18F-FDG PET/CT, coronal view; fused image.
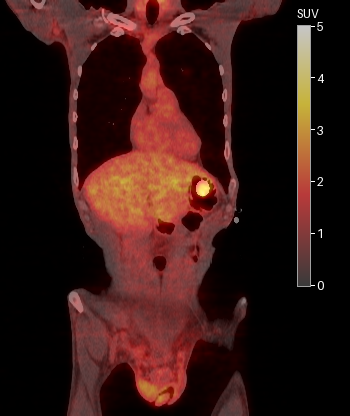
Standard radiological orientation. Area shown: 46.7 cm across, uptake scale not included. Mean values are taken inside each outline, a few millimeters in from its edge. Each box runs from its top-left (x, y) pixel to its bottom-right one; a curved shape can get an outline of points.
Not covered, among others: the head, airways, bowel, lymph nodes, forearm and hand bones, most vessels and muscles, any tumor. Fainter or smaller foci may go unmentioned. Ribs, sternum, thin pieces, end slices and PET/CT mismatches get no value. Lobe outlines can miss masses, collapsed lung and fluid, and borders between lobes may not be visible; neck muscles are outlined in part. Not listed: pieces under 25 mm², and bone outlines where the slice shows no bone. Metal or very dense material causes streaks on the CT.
The plane lies in the front part of the trunk.
Anatomy and uptake:
Liver: (83, 152) to (203, 235); mean SUV 2.4
Lower lobe of the left lung: outline (208, 169) (219, 172) (220, 174) (228, 172) (228, 183) (226, 184) (226, 188) (219, 178)
Lower lobe of the right lung: outline (99, 144) (116, 144) (130, 149) (105, 158) (100, 164) (87, 172) (80, 185) (79, 171) (77, 170) (79, 152); mean SUV 0.4
Middle lobe of the right lung: (77, 96) to (137, 151); mean SUV 0.3
Upper lobe of the left lung: (155, 34) to (226, 173); mean SUV 0.4
Upper lobe of the right lung: (79, 36) to (144, 100); mean SUV 0.4
Stomach with its contents: (166, 189) to (214, 233) and (192, 178) to (198, 185); mean SUV 0.9
Left lobe of the thyroid: (158, 4) to (165, 18)
Right lobe of the thyroid: (137, 0) to (145, 20); mean SUV 1.9
Heart muscle: outline (173, 116) (186, 116) (200, 133) (202, 147) (200, 153) (193, 158) (180, 155) (166, 140) (166, 122); mean SUV 1.5
Right atrium: (128, 101) to (148, 143); mean SUV 1.5
Left ventricle: (175, 124) to (198, 155); mean SUV 1.7
Right ventricle: (138, 97) to (181, 155); mean SUV 1.9
Aorta: (140, 60) to (158, 98); mean SUV 2.0
Right external iliac or femoral artery: (109, 335) to (117, 361)
Pulmonary artery: (157, 86) to (176, 100); mean SUV 1.8
Right iliopsoas muscle: (84, 313) to (110, 359); mean SUV 0.8
Right iliac bone: (69, 290) to (82, 312); mean SUV 0.8
Left clavicle: (171, 13) to (193, 27); mean SUV 0.9
Right clavicle: (107, 13) to (134, 29); mean SUV 1.1
Right humerus: (30, 0) to (44, 8); mean SUV 0.7
Right ribs: (110, 28) to (122, 36) and (91, 43) to (95, 50) and (79, 67) to (81, 76) and (74, 90) to (76, 98) and (73, 112) to (76, 121) and (74, 137) to (76, 147) and (74, 169) to (78, 185)
Left ribs: (179, 26) to (190, 35) and (205, 43) to (210, 50) and (219, 66) to (222, 74) and (222, 90) to (226, 100) and (223, 116) to (226, 126) and (224, 141) to (228, 158) and (231, 180) to (234, 183)